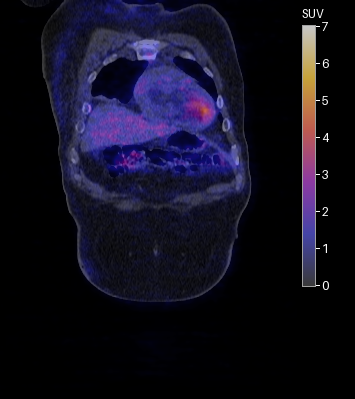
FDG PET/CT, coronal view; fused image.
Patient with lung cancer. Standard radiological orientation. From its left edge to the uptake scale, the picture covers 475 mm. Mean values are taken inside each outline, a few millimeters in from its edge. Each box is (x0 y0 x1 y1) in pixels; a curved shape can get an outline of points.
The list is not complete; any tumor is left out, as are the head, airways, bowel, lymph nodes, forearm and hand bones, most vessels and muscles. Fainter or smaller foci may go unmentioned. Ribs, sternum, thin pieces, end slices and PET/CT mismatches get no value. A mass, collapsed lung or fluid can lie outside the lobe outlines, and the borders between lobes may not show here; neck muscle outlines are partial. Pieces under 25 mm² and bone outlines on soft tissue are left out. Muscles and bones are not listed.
The plane lies in the front part of the trunk.
The liver is at (81 103 176 151), SUVmean about 1.8. The right middle lobe is at (92 73 136 102), SUVmean about 0.4. Left upper lobe outline 175,58 189,60 196,64 207,78 212,81 215,98 202,87 200,81 176,65: SUVmean about 0.4. Right upper lobe, (101 60 146 78), SUVmean about 0.3. Stomach, (166 131 204 151), SUVmean about 0.9.